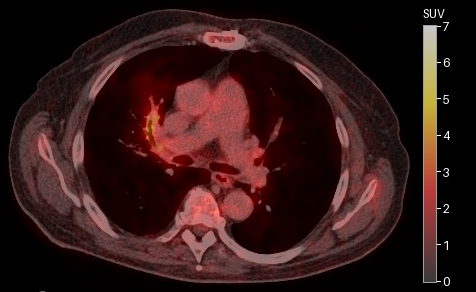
FDG PET/CT, axial view; fused image.
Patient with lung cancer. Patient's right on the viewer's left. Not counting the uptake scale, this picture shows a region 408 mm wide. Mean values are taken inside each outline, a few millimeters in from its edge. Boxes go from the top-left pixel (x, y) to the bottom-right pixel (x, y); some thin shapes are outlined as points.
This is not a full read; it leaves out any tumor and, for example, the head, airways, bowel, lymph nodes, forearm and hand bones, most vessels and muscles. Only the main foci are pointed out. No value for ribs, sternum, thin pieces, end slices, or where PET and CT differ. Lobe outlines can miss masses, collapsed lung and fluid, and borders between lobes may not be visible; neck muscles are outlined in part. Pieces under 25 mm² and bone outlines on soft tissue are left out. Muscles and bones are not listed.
Thoracic level.
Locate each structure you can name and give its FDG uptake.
Left lower lobe, (232, 180) to (335, 253), SUVmean 0.5. Right lower lobe (87, 168) to (209, 233): SUVmean 0.5. Left upper lobe, (230, 51) to (340, 187), SUVmean 0.5. Right upper lobe, (84, 46) to (221, 178), SUVmean 0.7. The aorta is at (175, 80) to (209, 115) and (222, 190) to (252, 221), SUVmean 1.6. Pulmonary artery outline (225, 79) (238, 83) (243, 91) (240, 142) (249, 161) (256, 168) (266, 170) (264, 185) (256, 184) (251, 176) (239, 172) (228, 161) (217, 136) (186, 152) (175, 152) (168, 145) (191, 130) (207, 112) (216, 85): SUVmean 1.8.
There is a focus of increased uptake in the chest, right of the midline, next to the right upper lobe (peak SUV 3.8 in this picture), at (147, 117) to (156, 134).